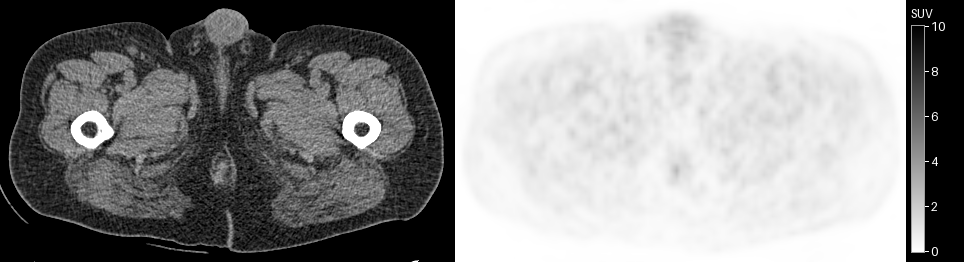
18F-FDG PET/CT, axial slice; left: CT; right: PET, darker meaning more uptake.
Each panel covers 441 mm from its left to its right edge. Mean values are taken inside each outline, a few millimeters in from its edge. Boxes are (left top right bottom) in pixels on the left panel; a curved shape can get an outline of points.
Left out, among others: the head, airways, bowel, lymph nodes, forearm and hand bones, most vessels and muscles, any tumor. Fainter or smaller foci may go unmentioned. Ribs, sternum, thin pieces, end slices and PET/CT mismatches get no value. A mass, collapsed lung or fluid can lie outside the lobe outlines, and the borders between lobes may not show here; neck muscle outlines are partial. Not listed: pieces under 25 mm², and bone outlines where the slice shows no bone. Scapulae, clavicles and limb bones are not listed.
Level of the upper thighs, below the pelvic bones.
[{"structure": "left gluteus maximus", "location": "(278 160 381 222)", "uptake": "mean SUV 0.6"}, {"structure": "right gluteus maximus", "location": "(71 161 186 216)", "uptake": "mean SUV 0.7"}]